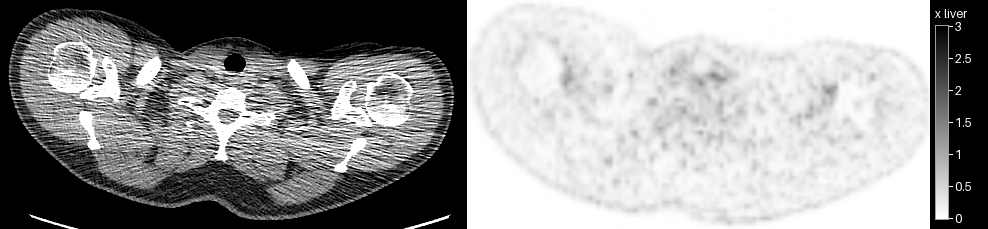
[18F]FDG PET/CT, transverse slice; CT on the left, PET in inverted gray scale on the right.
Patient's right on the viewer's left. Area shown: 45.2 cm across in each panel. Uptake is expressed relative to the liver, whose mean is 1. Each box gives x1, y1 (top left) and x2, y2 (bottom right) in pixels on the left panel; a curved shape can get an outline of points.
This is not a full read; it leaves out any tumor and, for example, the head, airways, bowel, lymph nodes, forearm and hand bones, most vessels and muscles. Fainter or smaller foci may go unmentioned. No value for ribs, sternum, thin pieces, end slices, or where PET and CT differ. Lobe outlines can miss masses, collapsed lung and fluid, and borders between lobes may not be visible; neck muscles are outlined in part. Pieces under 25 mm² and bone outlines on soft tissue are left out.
The slice passes through the thoracic inlet.
Structures:
- Left lobe of the thyroid: x1=245 y1=61 x2=256 y2=77
- Right lobe of the thyroid: x1=210 y1=57 x2=222 y2=77
- Left paraspinal muscles: x1=230 y1=128 x2=257 y2=163; about 0.4 x liver
- Right paraspinal muscles: x1=190 y1=124 x2=217 y2=158; about 0.4 x liver
- Left clavicle: x1=288 y1=60 x2=309 y2=90; about 0.2 x liver
- Right clavicle: x1=134 y1=57 x2=160 y2=87; about 0.2 x liver
- Left humerus: x1=365 y1=73 x2=412 y2=126; about 0.1 x liver
- Right humerus: x1=48 y1=42 x2=97 y2=93; about 0.1 x liver
- Left scapula: x1=332 y1=81 x2=373 y2=126 and outline 358,137 364,138 366,144 349,158 343,171 336,171 335,167 346,156 351,142; about 0.5 x liver
- Right scapula: x1=78 y1=58 x2=120 y2=101 and x1=78 y1=111 x2=99 y2=149; about 0.5 x liver
- Vertebrae (parts of two levels): x1=218 y1=87 x2=244 y2=104 and outline 213,101 241,105 247,111 264,113 269,119 267,124 241,124 228,136 224,145 226,160 216,158 219,136 215,127 200,113 192,112 192,107 206,108; about 0.6 x liver
- Right rib: x1=178 y1=97 x2=202 y2=105
- Left rib: x1=266 y1=112 x2=275 y2=119